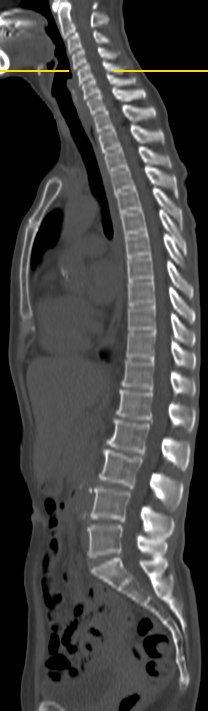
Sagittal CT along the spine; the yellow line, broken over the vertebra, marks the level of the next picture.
The line crosses the C5 vertebral body.
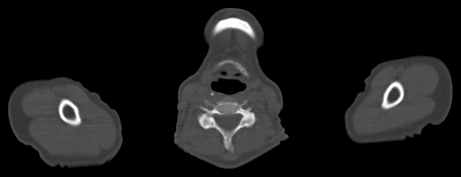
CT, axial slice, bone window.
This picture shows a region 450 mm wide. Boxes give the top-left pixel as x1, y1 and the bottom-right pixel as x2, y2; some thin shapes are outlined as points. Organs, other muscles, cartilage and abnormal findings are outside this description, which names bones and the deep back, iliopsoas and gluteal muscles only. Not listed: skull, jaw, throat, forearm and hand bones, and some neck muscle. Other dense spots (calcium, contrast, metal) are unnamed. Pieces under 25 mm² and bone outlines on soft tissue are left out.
C5 vertebra: outline 204,101 212,104 242,104 246,101 240,107 244,110 251,108 249,111 254,115 254,121 249,126 240,127 231,136 232,151 224,146 223,135 216,127 201,126 198,118 206,112 200,107 213,109. Left humerus at x1=381 y1=81 x2=404 y2=110. Right humerus: x1=58 y1=99 x2=81 y2=126. Left deep back muscles (part) at x1=237 y1=139 x2=245 y2=146.